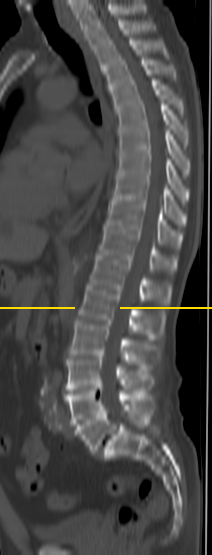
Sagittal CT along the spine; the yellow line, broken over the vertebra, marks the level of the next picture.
The slice is at L1.
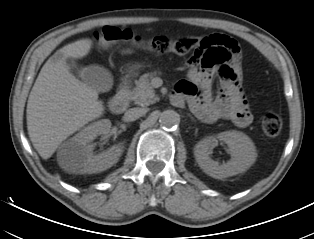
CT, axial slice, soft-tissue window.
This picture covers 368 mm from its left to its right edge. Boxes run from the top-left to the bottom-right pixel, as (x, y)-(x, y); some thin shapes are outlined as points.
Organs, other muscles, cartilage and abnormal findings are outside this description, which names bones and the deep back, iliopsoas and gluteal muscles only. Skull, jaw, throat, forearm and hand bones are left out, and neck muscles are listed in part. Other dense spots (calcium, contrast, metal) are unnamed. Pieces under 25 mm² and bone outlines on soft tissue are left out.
The L1 vertebra is at (124, 130)-(184, 185). Left 10th rib: (285, 139)-(293, 154). Left 11th rib at (231, 190)-(249, 198). Left 12th rib at (202, 190)-(218, 195). The right 10th rib is at (21, 133)-(30, 153). The right 11th rib is at (60, 182)-(78, 192). Right 12th rib at (95, 184)-(109, 189). The left deep back muscles are at (159, 185)-(222, 216). Right deep back muscles: (83, 183)-(148, 214). Left psoas: (179, 146)-(183, 164). The right psoas is at (126, 146)-(132, 165).